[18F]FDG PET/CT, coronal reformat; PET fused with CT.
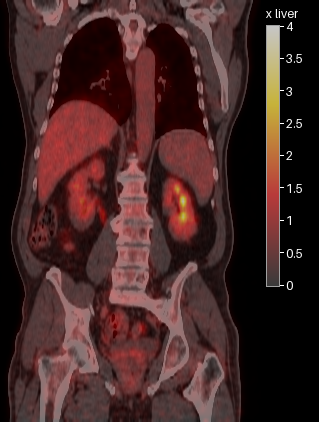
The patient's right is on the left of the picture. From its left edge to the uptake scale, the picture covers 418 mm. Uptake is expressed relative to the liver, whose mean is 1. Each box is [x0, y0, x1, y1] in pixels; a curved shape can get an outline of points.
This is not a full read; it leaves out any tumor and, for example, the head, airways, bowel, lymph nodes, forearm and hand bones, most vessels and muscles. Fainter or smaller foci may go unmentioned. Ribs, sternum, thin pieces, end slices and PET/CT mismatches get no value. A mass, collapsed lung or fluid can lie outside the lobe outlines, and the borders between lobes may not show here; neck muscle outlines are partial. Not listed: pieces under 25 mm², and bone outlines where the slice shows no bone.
The plane lies in the back part of the trunk.
Right adrenal at [105, 141, 111, 149]. The left kidney is at [163, 178, 196, 240], about 1.4 x liver. Right kidney, [68, 159, 104, 230], about 1.1 x liver. Liver, [38, 100, 116, 205], here 1.1 times the whole liver's mean. The lower lobe of the left lung is at [148, 41, 204, 137], about 0.3 x liver. Lower lobe of the right lung, [50, 53, 129, 124], about 0.4 x liver. Upper lobe of the left lung [148, 25, 191, 65]: about 0.3 x liver. Upper lobe of the right lung, [61, 19, 121, 74], about 0.3 x liver. Spleen [159, 131, 211, 202]: about 0.7 x liver. Aorta, [135, 50, 155, 158], about 0.7 x liver. The left paraspinal muscles are at [137, 0, 153, 18], about 0.4 x liver. Right paraspinal muscles, [109, 0, 127, 15], about 0.4 x liver. Left gluteus medius, [184, 275, 223, 349], about 0.3 x liver. The right gluteus medius is at [22, 281, 52, 358], about 0.3 x liver. Left gluteus minimus: [185, 319, 201, 349]. Right gluteus minimus [44, 300, 65, 352]: about 0.4 x liver. Left psoas muscle, [151, 213, 169, 271], about 0.2 x liver. Left iliopsoas muscle at [167, 278, 173, 283]. Right psoas muscle [87, 222, 115, 280]: about 0.3 x liver. Right iliopsoas muscle, [62, 275, 93, 308], about 0.3 x liver. Left iliac bone, acetabulum and ischium, outline 189,263 196,263 196,271 193,271 192,274 185,278 179,300 180,318 188,347 188,358 181,368 174,371 169,377 164,377 152,396 148,396 148,384 153,384 154,381 159,380 164,362 164,353 170,337 170,328 165,321 162,321 164,309 167,300 171,299 171,288 176,278, about 0.5 x liver. Right iliac bone and acetabulum outline 53,266 60,272 61,287 67,299 74,303 75,306 78,306 79,309 88,309 87,333 96,356 97,371 86,371 86,356 79,349 65,349 63,346 66,333 66,313 54,284 46,277 47,272: about 0.5 x liver. The right ischiopubic ramus and ischium are at [105, 381, 114, 393]. Sacrum [110, 288, 166, 318]: about 0.7 x liver. The left clavicle is at [181, 0, 202, 8]. The right clavicle is at [81, 0, 85, 2]. Left femur [184, 353, 223, 421]: about 0.3 x liver. The right femur is at [39, 344, 87, 421], about 0.4 x liver. Left humerus: [210, 0, 223, 18]. The right humerus is at [32, 0, 59, 15], about 0.2 x liver. Left scapula outline 188,6 193,6 194,9 198,9 199,6 206,6 214,19 210,25 212,46 221,59 227,81 227,108 225,112 222,108 222,88 215,63 213,62 208,38 205,37 201,27 197,27 196,24 186,18: about 0.4 x liver. The right scapula is at [43, 0, 63, 24] and [67, 0, 77, 8], about 0.5 x liver. The vertebrae (parts of 11 levels) are at [129, 0, 135, 8] and [108, 9, 143, 21] and [122, 22, 144, 40] and [126, 41, 140, 55] and [129, 56, 134, 58] and [122, 159, 142, 174] and [118, 178, 145, 196] and [117, 200, 150, 221] and [114, 222, 151, 243] and [116, 247, 148, 268] and [112, 269, 147, 290], about 0.7 x liver. The right ribs are at outline 102,9 106,9 108,15 102,15 101,18 91,18 90,21 86,21 85,24 81,24 80,27 78,27 82,19 85,19 86,16 93,16 94,13 101,13 and [118, 25, 123, 33] and [64, 34, 71, 46] and [56, 53, 60, 65] and [53, 69, 58, 77] and [52, 84, 57, 93] and [47, 100, 52, 108] and [40, 122, 46, 133] and [34, 147, 38, 158] and [33, 178, 36, 190]. The left ribs are at [147, 25, 153, 30] and [175, 28, 187, 37] and [191, 47, 196, 58] and [195, 66, 199, 74] and [197, 84, 202, 93] and [199, 100, 203, 108] and [203, 119, 207, 130] and [209, 141, 212, 149] and [213, 169, 218, 180] and [211, 200, 213, 205].
On PET there is increased uptake at [175, 188, 179, 193] and [179, 194, 186, 221], in or next to the left kidney (brightest of these: up to 3.7 x liver).